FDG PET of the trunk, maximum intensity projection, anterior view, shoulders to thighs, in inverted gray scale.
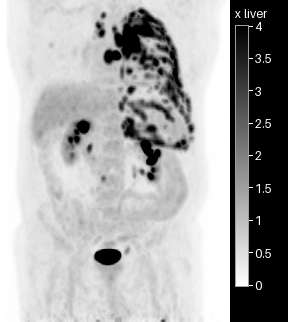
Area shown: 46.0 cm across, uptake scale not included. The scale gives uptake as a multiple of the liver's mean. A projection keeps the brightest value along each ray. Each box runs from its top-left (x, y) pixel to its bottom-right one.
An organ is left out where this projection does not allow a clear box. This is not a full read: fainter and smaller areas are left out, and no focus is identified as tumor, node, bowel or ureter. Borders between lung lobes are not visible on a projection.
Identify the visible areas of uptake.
| Structure | Location | Uptake |
|---|---|---|
| liver | (31, 82) to (131, 152) | projected value about 1.2 x the liver's mean |
| right kidney | (57, 114) to (96, 167) | peak over 4 x liver, where the scale ends |
| left kidney | (130, 134) to (164, 187) | peak over 4 x liver, where the scale ends |
| urinary bladder | (92, 246) to (122, 272) | peak over 4 x liver, where the scale ends |
Increased uptake in the chest covers (102, 6) to (190, 113) (peak over 4 x liver, where the scale ends). There is a focus of increased uptake in the chest, right of the midline (peak over 4 x liver, where the scale ends), at (94, 19) to (106, 37). Focal uptake in the lower chest or upper abdomen, left of the midline, at (177, 104) to (190, 125): peak uptake 3.1 times the liver's mean.
There is also increased uptake at (120, 116) to (188, 150) and (186, 124) to (193, 132) on this projection (brightest of these: peak over 4 x liver, where the scale ends).